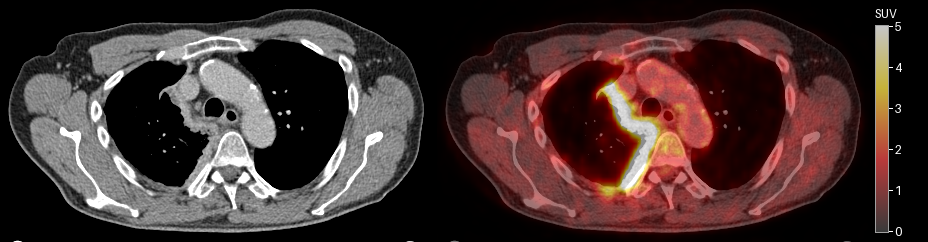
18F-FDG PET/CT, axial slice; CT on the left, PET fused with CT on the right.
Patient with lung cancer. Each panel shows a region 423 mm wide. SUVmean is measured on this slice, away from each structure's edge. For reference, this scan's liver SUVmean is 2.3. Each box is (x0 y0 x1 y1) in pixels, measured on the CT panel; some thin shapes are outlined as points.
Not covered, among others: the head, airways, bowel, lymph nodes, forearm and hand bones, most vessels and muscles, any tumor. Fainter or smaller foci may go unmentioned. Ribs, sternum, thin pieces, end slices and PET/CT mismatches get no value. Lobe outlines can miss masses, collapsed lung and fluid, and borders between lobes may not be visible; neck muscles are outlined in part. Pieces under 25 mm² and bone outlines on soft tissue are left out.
Chest.
On this slice:
- Left lower lobe: (255 149 327 188); SUVmean about 0.5, well below the liver
- Left upper lobe: (240 41 347 160); SUVmean about 0.4, well below the liver
- Right upper lobe: (104 63 200 184); SUVmean about 0.5, well below the liver
- Aorta: (200 61 274 148); SUVmean about 1.6, below the liver
- Left deep back muscles: (237 189 263 211); SUVmean about 1.0
- Right deep back muscles: (194 189 227 211); SUVmean about 1.3
- Left scapula: outline 376,132 382,134 381,138 368,147 365,164 348,187 331,201 321,214 314,213 313,211 345,187 363,161 366,137
- Right scapula: outline 61,128 79,132 80,162 99,189 116,202 133,207 136,215 118,205 96,207 88,203 87,199 96,193 95,187 76,161 74,141 63,135
- Sternum: (184 36 244 57)
- Vertebrae (parts of two levels): (212 132 250 166) and (212 172 222 182) and (238 173 248 182) and (198 184 213 197) and (249 184 267 197) and (224 186 236 206); SUVmean about 2.3
- Right ribs: (157 52 162 60) and (104 72 122 89) and (92 101 100 122) and (98 127 108 146) and (115 156 142 188) and (188 163 212 195)
- Left ribs: (301 41 322 54) and (338 56 351 71) and (348 84 357 114) and outline 343,141 345,141 344,152 340,156 336,169 324,185 315,188 323,180 329,159 and (248 163 279 196)
An area of increased uptake lies in the chest, right of the midline, next to the right upper lobe and the spine, covering (162 80 222 194); peak over SUV 5, where the scale ends.